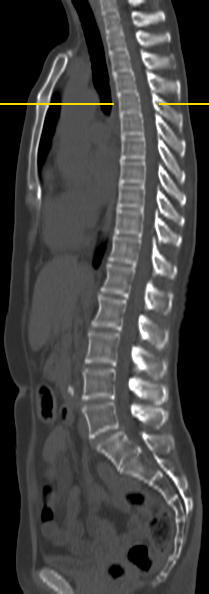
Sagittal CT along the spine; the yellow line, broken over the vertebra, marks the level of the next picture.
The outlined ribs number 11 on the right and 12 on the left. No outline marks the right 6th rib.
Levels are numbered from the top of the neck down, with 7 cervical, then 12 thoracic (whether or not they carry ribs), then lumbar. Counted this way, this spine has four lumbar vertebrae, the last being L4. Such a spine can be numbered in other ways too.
Level: T5.
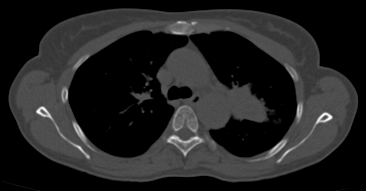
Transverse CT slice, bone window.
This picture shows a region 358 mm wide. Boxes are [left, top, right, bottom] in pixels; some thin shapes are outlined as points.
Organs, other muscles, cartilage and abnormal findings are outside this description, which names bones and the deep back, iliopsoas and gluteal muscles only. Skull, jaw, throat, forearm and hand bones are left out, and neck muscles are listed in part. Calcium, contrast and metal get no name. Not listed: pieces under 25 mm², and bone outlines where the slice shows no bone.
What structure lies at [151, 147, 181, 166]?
Right deep back muscles.
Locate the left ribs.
At [286, 64, 298, 80] and [297, 102, 302, 123] and [251, 139, 285, 162].
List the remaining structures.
Right ribs: [72, 55, 88, 69] and [61, 87, 67, 103] and [74, 122, 94, 151]
Left scapula: [277, 112, 331, 162]
Right scapula: [36, 106, 89, 158]
T5 vertebra: [172, 106, 197, 132] and [166, 135, 214, 155]
Sternum: [169, 21, 195, 34]
Left deep back muscles: [189, 147, 217, 166]